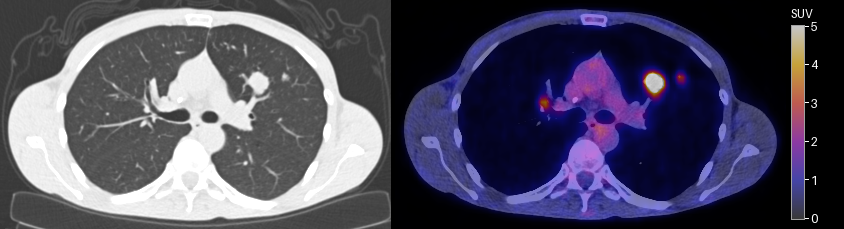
18F-FDG PET/CT, axial slice (lung window); left: CT; right: fused PET/CT.
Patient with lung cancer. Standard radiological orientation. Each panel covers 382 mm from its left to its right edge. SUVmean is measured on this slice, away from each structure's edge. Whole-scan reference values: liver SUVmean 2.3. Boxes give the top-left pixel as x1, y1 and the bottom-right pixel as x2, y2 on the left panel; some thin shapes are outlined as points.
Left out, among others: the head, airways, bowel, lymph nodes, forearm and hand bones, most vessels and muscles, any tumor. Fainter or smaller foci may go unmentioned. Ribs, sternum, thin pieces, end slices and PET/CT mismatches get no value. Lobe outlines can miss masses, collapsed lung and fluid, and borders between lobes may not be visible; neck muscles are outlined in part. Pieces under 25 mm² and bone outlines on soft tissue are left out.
Thoracic level.
Structures:
- Left lower lobe: x1=210 y1=125 x2=309 y2=199; SUVmean about 0.4, well below the liver
- Right lower lobe: x1=83 y1=123 x2=191 y2=193; SUVmean about 0.5, well below the liver
- Left upper lobe: x1=207 y1=25 x2=326 y2=162; SUVmean about 0.4, well below the liver
- Right upper lobe: x1=64 y1=25 x2=208 y2=170; SUVmean about 0.4, well below the liver
- Aorta: x1=180 y1=60 x2=212 y2=91 and x1=198 y1=125 x2=223 y2=151; SUVmean about 1.9, below the liver
- Pulmonary artery: x1=209 y1=85 x2=245 y2=125; SUVmean about 1.8, below the liver
- Left deep back muscles: x1=195 y1=195 x2=231 y2=214; SUVmean about 0.8
- Right deep back muscles: x1=152 y1=192 x2=185 y2=213; SUVmean about 0.8
- Left scapula: outline 352,144 359,146 363,152 345,158 338,166 333,178 308,199 305,199 306,194 310,190 321,186 332,176 339,162
- Right scapula: outline 33,136 42,139 49,163 70,187 81,194 81,198 78,198 57,177 48,165 43,150 28,143 27,138
- Sternum: x1=185 y1=14 x2=211 y2=26
- Vertebrae (parts of two levels): x1=173 y1=140 x2=208 y2=167 and x1=173 y1=171 x2=186 y2=188 and x1=195 y1=174 x2=206 y2=188 and x1=210 y1=189 x2=223 y2=198 and x1=157 y1=191 x2=168 y2=198 and x1=184 y1=192 x2=196 y2=210
- Right ribs: x1=76 y1=45 x2=100 y2=70 and x1=56 y1=94 x2=65 y2=110 and x1=60 y1=129 x2=66 y2=147 and outline 169,164 173,169 171,177 154,193 134,201 113,201 116,195 139,191 151,184 and x1=72 y1=165 x2=88 y2=187
- Left ribs: x1=297 y1=48 x2=316 y2=67 and x1=324 y1=89 x2=333 y2=104 and x1=324 y1=125 x2=329 y2=141 and x1=301 y1=163 x2=316 y2=185 and outline 210,166 240,194 272,205 265,208 250,207 232,201 209,179 207,171
Focal uptake in the left lung field, in or next to the left upper lobe, at x1=249 y1=72 x2=269 y2=95: peak over SUV 5, where the scale ends.